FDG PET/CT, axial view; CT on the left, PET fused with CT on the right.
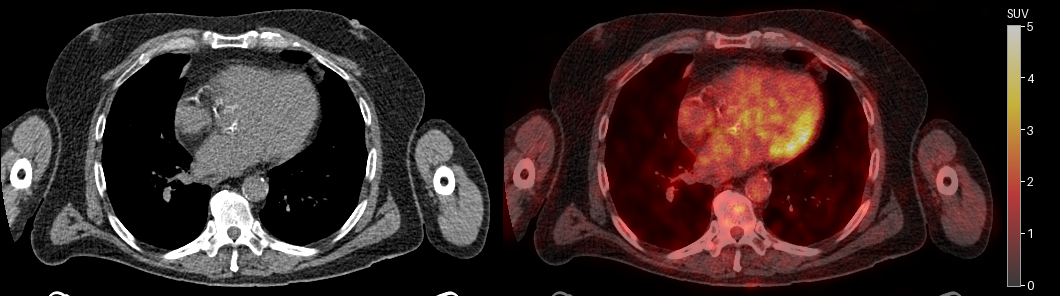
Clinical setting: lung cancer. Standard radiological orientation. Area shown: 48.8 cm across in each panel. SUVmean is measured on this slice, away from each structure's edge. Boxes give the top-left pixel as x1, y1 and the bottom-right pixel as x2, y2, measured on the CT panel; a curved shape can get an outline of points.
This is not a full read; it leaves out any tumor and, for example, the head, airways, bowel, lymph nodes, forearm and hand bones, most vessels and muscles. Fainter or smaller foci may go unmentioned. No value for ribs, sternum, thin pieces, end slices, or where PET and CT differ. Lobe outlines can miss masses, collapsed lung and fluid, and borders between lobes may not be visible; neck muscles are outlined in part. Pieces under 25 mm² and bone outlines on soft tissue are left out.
The slice passes through the chest.
Left lower lobe x1=260 y1=152 x2=365 y2=244: SUVmean about 0.6. The right lower lobe is at x1=103 y1=150 x2=210 y2=248, SUVmean about 0.7. The right middle lobe is at x1=103 y1=55 x2=188 y2=158, SUVmean about 0.5. Left upper lobe, x1=304 y1=67 x2=367 y2=169 and x1=281 y1=51 x2=310 y2=61, SUVmean about 0.3. Right upper lobe: x1=149 y1=55 x2=166 y2=64. Myocardium outline 291,71 302,73 313,82 319,96 319,112 313,129 297,151 290,155 272,155 268,148 290,141 308,115 308,90 299,81 286,80 275,84 254,106 241,106 238,101 261,82: SUVmean about 2.8. Left atrium, x1=198 y1=128 x2=267 y2=174, SUVmean about 1.9. The right atrium is at x1=172 y1=90 x2=213 y2=135, SUVmean about 1.7. Left ventricle x1=232 y1=81 x2=308 y2=147: SUVmean about 2.3. The right ventricle is at x1=206 y1=65 x2=276 y2=103, SUVmean about 1.6. Aorta, x1=241 y1=176 x2=268 y2=201, SUVmean about 1.8. Left deep back muscles x1=240 y1=250 x2=288 y2=271: SUVmean about 0.7. Right deep back muscles, x1=186 y1=249 x2=230 y2=272, SUVmean about 0.9. The left humerus is at x1=434 y1=167 x2=454 y2=195, SUVmean about 0.8. Right humerus x1=10 y1=159 x2=31 y2=189: SUVmean about 1.0. The sternum is at x1=214 y1=34 x2=246 y2=47. The vertebrae (parts of two levels) are at x1=206 y1=193 x2=263 y2=255 and x1=231 y1=250 x2=237 y2=271, SUVmean about 1.4. The right ribs are at x1=115 y1=57 x2=144 y2=84 and x1=95 y1=116 x2=105 y2=140 and x1=95 y1=164 x2=105 y2=195 and x1=111 y1=216 x2=139 y2=249 and outline 211,221 215,231 202,248 179,257 166,257 167,253 198,239. Left ribs: x1=317 y1=56 x2=348 y2=78 and x1=360 y1=98 x2=370 y2=124 and x1=366 y1=150 x2=374 y2=180 and outline 365,201 364,209 353,226 342,237 334,241 340,234 341,227 355,211 355,208 and outline 255,222 270,243 274,239 314,252 293,254 272,248 253,232 252,227.